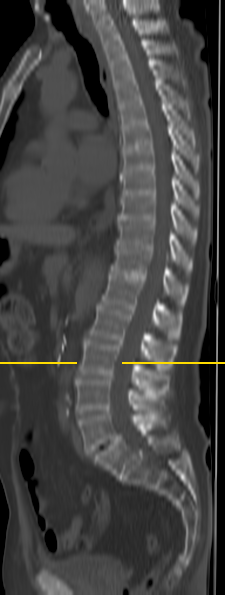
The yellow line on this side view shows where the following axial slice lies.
The line crosses the L3 vertebral body.
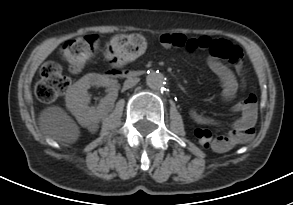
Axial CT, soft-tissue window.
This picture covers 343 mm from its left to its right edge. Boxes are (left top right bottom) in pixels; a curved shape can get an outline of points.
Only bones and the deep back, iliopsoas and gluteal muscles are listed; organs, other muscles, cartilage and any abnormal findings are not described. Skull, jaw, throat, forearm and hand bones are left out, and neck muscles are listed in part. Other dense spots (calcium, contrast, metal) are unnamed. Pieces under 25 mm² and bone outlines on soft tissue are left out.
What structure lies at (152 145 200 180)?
Left deep back muscles.
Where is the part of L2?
At (141 152 149 169) and (131 137 137 145) and (151 138 157 145).
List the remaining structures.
Right 12th rib: (47 140 57 147)
Right deep back muscles: (88 140 137 177)
Left 12th rib: (238 148 246 152)
Left psoas: (169 104 183 133)
Right psoas: (102 101 123 129)
L3 vertebra: (120 92 184 148)